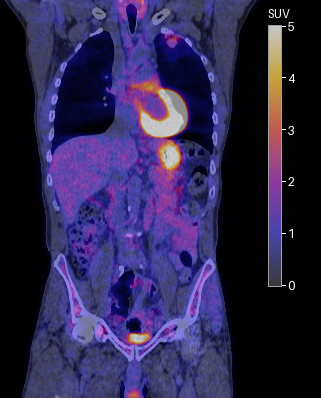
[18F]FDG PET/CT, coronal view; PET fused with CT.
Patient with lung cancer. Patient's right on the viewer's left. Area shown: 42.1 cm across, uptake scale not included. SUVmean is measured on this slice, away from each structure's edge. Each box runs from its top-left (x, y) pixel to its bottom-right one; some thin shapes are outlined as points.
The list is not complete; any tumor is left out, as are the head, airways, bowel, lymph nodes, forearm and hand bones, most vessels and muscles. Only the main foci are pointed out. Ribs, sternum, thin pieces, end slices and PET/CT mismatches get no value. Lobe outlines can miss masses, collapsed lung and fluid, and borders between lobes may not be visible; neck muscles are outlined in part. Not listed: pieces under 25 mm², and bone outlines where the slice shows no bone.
The plane lies in the middle of the trunk.
Urinary bladder, (118, 332) to (150, 343), peak above SUV 5, the top of the scale. Liver (52, 133) to (137, 222) and (148, 141) to (168, 149): SUVmean 1.4. Left lower lobe (171, 116) to (211, 151): SUVmean 0.3, well below the liver. The right lower lobe is at (52, 116) to (112, 149), SUVmean 0.3, well below the liver. Right middle lobe (54, 92) to (114, 119): SUVmean 0.5, well below the liver. Left upper lobe, (154, 36) to (211, 121), SUVmean 0.5, well below the liver. Right upper lobe (57, 32) to (112, 102): SUVmean 0.4, well below the liver. The pancreas is at (150, 165) to (181, 183), SUVmean 2.0, above the liver. The stomach is at (155, 145) to (178, 170), SUVmean 5.0, well above the liver. Left thyroid lobe: (137, 0) to (146, 20). The right thyroid lobe is at (118, 4) to (127, 22). Myocardium, outline (160, 98) (169, 99) (182, 116) (183, 121) (180, 130) (172, 136) (154, 136) (143, 129) (141, 125) (142, 120) (145, 120) (145, 123) (152, 130) (169, 131) (175, 127) (178, 121) (176, 116) (164, 102) (159, 100), above SUV 5, the top of the scale. Left atrium (127, 92) to (157, 117): SUVmean 2.1, above the liver. Right atrium (115, 99) to (136, 129): SUVmean 0.9, below the liver. The left ventricle is at (145, 101) to (177, 130), above SUV 5, the top of the scale. The aorta is at (127, 176) to (140, 219) and (127, 47) to (149, 74), SUVmean 0.9, below the liver. Left iliac artery: (139, 250) to (145, 269) and (158, 298) to (163, 307). Right iliac artery: (115, 265) to (123, 277) and (106, 298) to (109, 303). Left iliac vein: (127, 257) to (137, 269). Left external iliac vein at (160, 306) to (164, 313). Right common iliac vein at (118, 253) to (124, 264). Right external iliac vein: (103, 304) to (109, 314). The inferior vena cava is at (110, 167) to (126, 226) and (106, 120) to (130, 142) and (118, 238) to (126, 243), SUVmean 0.8, below the liver. The pulmonary artery is at (127, 66) to (153, 85), SUVmean 1.2, similar to the liver. Left gluteus medius (207, 278) to (219, 322): SUVmean 1.2. Right gluteus medius, (43, 280) to (58, 320), SUVmean 0.5. Left gluteus minimus (200, 282) to (210, 322): SUVmean 1.1. Right gluteus minimus (56, 274) to (67, 318): SUVmean 0.7. Left iliopsoas, (151, 250) to (199, 314) and (182, 342) to (192, 356), SUVmean 0.6. Right iliopsoas, (68, 242) to (112, 314) and (65, 342) to (79, 359), SUVmean 0.6. Left hip bone outline (207, 259) (213, 261) (214, 267) (201, 285) (197, 313) (194, 320) (185, 327) (180, 337) (176, 337) (171, 341) (159, 341) (138, 361) (135, 358) (135, 345) (147, 344) (169, 319) (175, 319) (176, 317) (181, 319) (184, 316) (193, 287): SUVmean 1.4. Right ilium, acetabulum and pubic bone outline (59, 253) (62, 253) (65, 259) (70, 281) (84, 309) (89, 314) (100, 317) (122, 344) (133, 347) (131, 359) (128, 359) (118, 350) (109, 339) (98, 341) (86, 324) (73, 322) (68, 287) (63, 276) (54, 266) (54, 261): SUVmean 1.3. Left clavicle (152, 9) to (169, 23): SUVmean 0.4. Right clavicle, (92, 8) to (104, 20), SUVmean 0.3. Right femur, (72, 321) to (92, 343) and (54, 396) to (59, 397), SUVmean 0.6. Right ribs at (90, 28) to (102, 37) and (75, 43) to (80, 52) and (60, 64) to (66, 70) and (56, 79) to (59, 85) and (52, 96) to (56, 104) and (49, 111) to (53, 121) and (49, 130) to (53, 140) and (46, 150) to (50, 160) and (47, 175) to (51, 185) and (52, 201) to (58, 209). The left ribs are at (160, 26) to (172, 33) and (185, 39) to (191, 46) and (200, 56) to (206, 65) and (207, 73) to (213, 82) and (211, 94) to (215, 104) and (212, 113) to (216, 123) and (212, 131) to (215, 145) and (211, 160) to (214, 174) and (209, 186) to (213, 196).
Increased uptake in or close to the urinary bladder lies at (129, 334) to (147, 343); peak above SUV 5, the top of the scale.
Focal uptake in the lower neck, near the midline, next to the left thyroid lobe, at (137, 0) to (142, 3): peak SUV 3.0 in this picture.